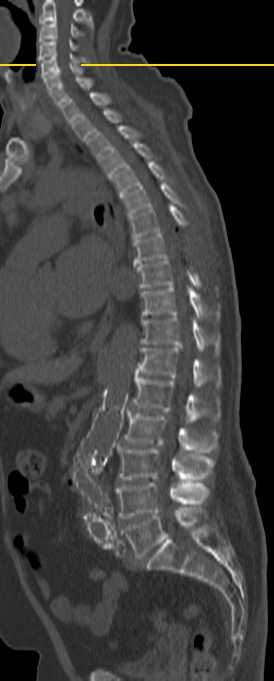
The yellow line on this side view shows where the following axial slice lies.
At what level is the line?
Level: C5.
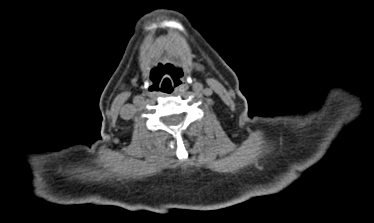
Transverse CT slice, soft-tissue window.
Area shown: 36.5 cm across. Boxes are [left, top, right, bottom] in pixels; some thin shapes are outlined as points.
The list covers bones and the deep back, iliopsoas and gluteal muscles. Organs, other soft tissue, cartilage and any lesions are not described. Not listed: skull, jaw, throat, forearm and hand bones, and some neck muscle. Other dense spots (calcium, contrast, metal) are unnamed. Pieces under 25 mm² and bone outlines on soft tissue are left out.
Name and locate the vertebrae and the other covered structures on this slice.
C5 vertebra at [143, 96, 202, 135]. Part of C6 at [177, 135, 186, 158].